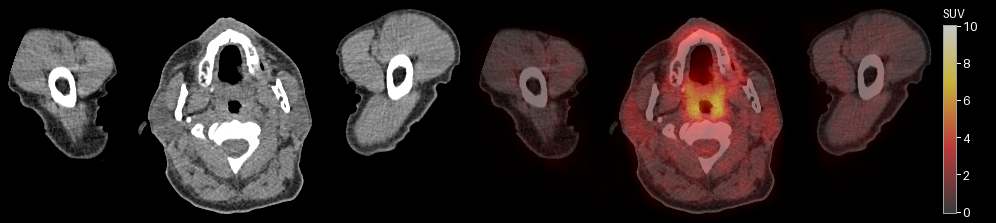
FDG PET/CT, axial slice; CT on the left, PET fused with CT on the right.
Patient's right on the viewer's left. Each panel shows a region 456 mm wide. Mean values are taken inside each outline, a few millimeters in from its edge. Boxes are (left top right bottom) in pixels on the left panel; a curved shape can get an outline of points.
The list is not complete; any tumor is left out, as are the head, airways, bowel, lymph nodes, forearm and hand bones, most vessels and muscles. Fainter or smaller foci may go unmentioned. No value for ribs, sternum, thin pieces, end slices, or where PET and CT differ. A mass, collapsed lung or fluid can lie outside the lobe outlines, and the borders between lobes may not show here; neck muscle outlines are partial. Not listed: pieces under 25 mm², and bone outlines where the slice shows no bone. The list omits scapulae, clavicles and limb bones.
Level of the upper cervical spine.
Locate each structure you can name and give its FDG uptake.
Cervical vertebrae (parts of two levels): (216 121 259 171) and (208 123 216 139) and (191 124 204 137); SUVmean about 2.1
Increased uptake at the level of the upper neck, near the midline, next to the spine covers (210 69 272 123) (peak SUV 7.0 in this picture). Focal uptake at the level of the upper neck, over 4 cm in front of the spine, near the midline, at (211 28 248 40): peak SUV 4.0 in this picture. There is a focus of increased uptake at the level of the upper neck, over 4 cm in front of the spine (peak SUV 3.4 in this picture), at (260 61 264 68).